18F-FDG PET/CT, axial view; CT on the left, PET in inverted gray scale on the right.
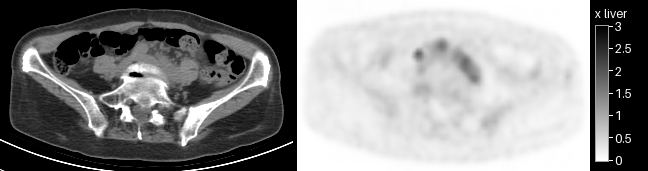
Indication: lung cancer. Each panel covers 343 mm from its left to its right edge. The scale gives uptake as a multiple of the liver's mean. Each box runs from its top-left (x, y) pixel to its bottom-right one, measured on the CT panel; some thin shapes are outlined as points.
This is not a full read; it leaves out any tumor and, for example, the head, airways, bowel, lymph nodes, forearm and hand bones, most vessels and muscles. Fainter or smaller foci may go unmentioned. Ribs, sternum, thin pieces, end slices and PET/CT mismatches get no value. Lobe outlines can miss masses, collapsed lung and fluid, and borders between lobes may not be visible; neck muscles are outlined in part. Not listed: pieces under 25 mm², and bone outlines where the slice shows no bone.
Pelvic level.
[{"structure": "left iliac artery", "location": "(159, 55) to (177, 80)"}, {"structure": "right common iliac artery", "location": "(132, 45) to (147, 56)"}, {"structure": "left iliac vein", "location": "outline (143, 55) (159, 59) (166, 65) (170, 77) (170, 84) (167, 84) (164, 71) (158, 65) (139, 59)"}, {"structure": "right iliac vein", "location": "(118, 54) to (135, 71)"}, {"structure": "left deep back muscles", "location": "(144, 127) to (175, 143)", "uptake": "mean uptake 0.3 times the liver's"}, {"structure": "right deep back muscles", "location": "(107, 120) to (134, 140)", "uptake": "mean uptake 0.4 times the liver's"}, {"structure": "left gluteus medius", "location": "outline (255, 86) (260, 91) (251, 101) (213, 124) (202, 126) (214, 110)", "uptake": "mean uptake 0.3 times the liver's"}, {"structure": "right gluteus medius", "location": "outline (34, 74) (51, 81) (68, 93) (82, 107) (84, 116) (36, 81)"}, {"structure": "left psoas", "location": "(177, 61) to (196, 84)", "uptake": "mean uptake 0.5 times the liver's"}, {"structure": "left iliacus", "location": "(200, 86) to (234, 103)"}, {"structure": "right psoas", "location": "(93, 55) to (116, 76)", "uptake": "mean uptake 0.3 times the liver's"}, {"structure": "right iliacus", "location": "(59, 75) to (81, 88)"}, {"structure": "left ilium", "location": "outline (257, 53) (261, 53) (267, 61) (269, 69) (266, 84) (248, 88) (218, 105) (203, 119) (196, 134) (183, 145) (181, 132) (192, 109) (215, 102) (237, 88) (248, 76) (253, 57)", "uptake": "mean uptake 0.5 times the liver's"}, {"structure": "right ilium", "location": "outline (31, 47) (55, 77) (92, 97) (105, 121) (100, 135) (89, 126) (86, 111) (73, 95) (47, 77) (23, 69) (23, 56)", "uptake": "mean uptake 0.5 times the liver's"}, {"structure": "sacrum", "location": "(178, 109) to (185, 113)"}, {"structure": "vertebrae (parts of two levels)", "location": "(129, 64) to (160, 78) and (110, 77) to (171, 108) and (151, 118) to (160, 124)", "uptake": "mean uptake 0.7 times the liver's"}]